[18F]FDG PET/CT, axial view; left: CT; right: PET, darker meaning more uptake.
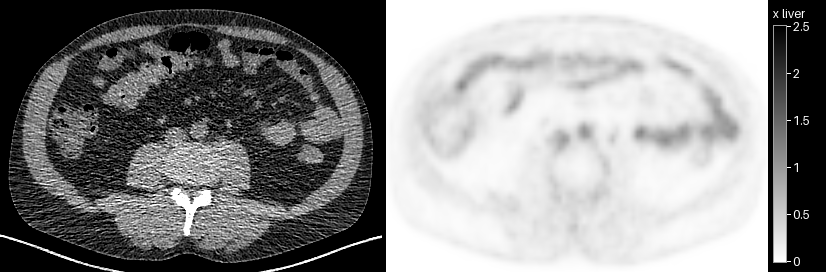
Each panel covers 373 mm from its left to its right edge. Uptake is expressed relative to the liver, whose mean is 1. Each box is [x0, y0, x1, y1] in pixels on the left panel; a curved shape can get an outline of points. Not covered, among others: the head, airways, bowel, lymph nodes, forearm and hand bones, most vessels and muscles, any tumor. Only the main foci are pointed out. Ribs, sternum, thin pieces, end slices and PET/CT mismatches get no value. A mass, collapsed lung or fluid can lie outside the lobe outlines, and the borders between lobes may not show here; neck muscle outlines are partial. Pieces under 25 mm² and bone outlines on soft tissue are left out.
The slice passes through the abdomen.
[{"structure": "aorta", "location": "[189, 121, 208, 138]", "uptake": "mean uptake 0.9 times the liver's"}, {"structure": "inferior vena cava", "location": "[165, 127, 185, 143]", "uptake": "mean uptake 0.7 times the liver's"}, {"structure": "left deep back muscles", "location": "[196, 199, 261, 247]", "uptake": "mean uptake 0.2 times the liver's"}, {"structure": "right deep back muscles", "location": "[119, 201, 183, 246]", "uptake": "mean uptake 0.2 times the liver's"}, {"structure": "left psoas", "location": "[216, 141, 249, 190]", "uptake": "mean uptake 0.2 times the liver's"}, {"structure": "right psoas", "location": "[130, 144, 167, 187]", "uptake": "mean uptake 0.2 times the liver's"}, {"structure": "vertebrae (parts of two levels)", "location": "[171, 188, 178, 200] and [202, 190, 210, 201] and outline 180,193 189,199 190,204 200,194 206,198 207,204 197,206 193,211 187,235 184,230 187,210 177,203 177,196"}]